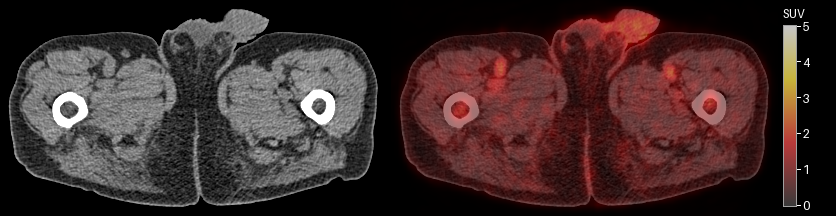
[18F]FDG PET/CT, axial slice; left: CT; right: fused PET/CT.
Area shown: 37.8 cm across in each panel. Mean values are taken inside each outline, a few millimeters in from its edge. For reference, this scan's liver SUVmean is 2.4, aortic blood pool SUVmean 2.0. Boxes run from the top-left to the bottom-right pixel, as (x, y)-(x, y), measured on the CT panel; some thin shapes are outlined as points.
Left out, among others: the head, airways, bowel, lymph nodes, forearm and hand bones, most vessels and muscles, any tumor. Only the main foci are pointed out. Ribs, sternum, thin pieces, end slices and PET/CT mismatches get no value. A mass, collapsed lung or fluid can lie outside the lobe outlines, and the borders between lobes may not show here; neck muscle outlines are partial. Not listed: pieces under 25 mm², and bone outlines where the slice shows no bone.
Level of the upper thighs, below the pelvic bones.
[{"structure": "left gluteus maximus", "location": "(262, 141)-(340, 181)", "uptake": "SUVmean 0.7"}, {"structure": "right gluteus maximus", "location": "(56, 142)-(149, 189)", "uptake": "SUVmean 0.8"}, {"structure": "left femur", "location": "(301, 89)-(334, 123)", "uptake": "SUVmean 1.2"}, {"structure": "right femur", "location": "(52, 91)-(87, 127)", "uptake": "SUVmean 1.2"}]